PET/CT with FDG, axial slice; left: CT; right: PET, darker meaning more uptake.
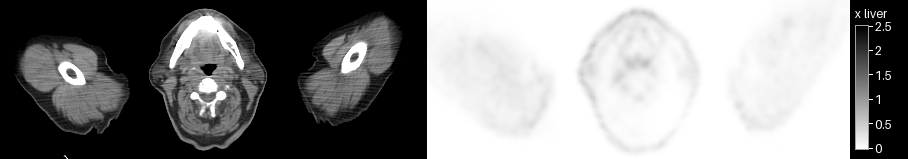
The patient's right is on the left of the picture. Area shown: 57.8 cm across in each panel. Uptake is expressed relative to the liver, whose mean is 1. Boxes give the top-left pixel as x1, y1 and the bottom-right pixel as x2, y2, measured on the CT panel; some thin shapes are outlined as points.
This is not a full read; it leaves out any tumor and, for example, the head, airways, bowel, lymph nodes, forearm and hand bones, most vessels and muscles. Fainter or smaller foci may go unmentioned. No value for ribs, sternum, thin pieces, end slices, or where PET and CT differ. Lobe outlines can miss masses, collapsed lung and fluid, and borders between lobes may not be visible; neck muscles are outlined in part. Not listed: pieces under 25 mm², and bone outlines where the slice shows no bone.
Level of the upper cervical spine.
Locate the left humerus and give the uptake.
At x1=343 y1=42 x2=366 y2=71; mean uptake 0.1 times the liver's.
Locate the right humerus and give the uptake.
At x1=59 y1=62 x2=84 y2=84; mean uptake 0.2 times the liver's.
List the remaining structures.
Cervical vertebrae (parts of two levels): x1=201 y1=79 x2=214 y2=91 and x1=199 y1=84 x2=204 y2=91 and x1=212 y1=84 x2=216 y2=90 and x1=217 y1=92 x2=225 y2=98 and x1=191 y1=93 x2=197 y2=99 and x1=209 y1=97 x2=220 y2=116 and x1=200 y1=109 x2=203 y2=114